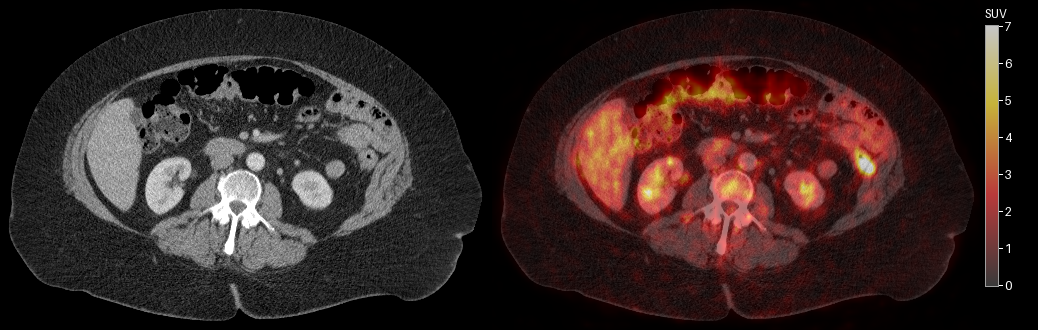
[18F]FDG PET/CT, transverse slice; left: CT; right: fused PET/CT.
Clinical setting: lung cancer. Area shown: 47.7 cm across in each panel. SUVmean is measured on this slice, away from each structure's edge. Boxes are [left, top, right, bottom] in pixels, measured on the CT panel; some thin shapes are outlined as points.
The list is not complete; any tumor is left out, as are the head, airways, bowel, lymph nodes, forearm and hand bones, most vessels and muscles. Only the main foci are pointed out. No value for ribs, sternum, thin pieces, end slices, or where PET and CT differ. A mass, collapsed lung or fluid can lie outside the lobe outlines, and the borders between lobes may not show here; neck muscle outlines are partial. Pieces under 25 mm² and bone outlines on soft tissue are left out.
Abdomen.
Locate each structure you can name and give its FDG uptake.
Anatomy and uptake:
- Gallbladder: [131, 109, 141, 124]
- Left kidney: [293, 171, 332, 207]; SUVmean about 3.1
- Right kidney: [145, 157, 190, 213]; SUVmean about 3.4
- Liver: [87, 99, 141, 210]; SUVmean about 3.2
- Aorta: [247, 152, 264, 170]; SUVmean about 1.5
- Inferior vena cava: [211, 154, 233, 168]; SUVmean about 2.1
- Left deep back muscles: [237, 228, 301, 268]; SUVmean about 1.0
- Right deep back muscles: [160, 220, 226, 264]; SUVmean about 1.0
- Left psoas: [260, 183, 281, 219]; SUVmean about 1.7
- Right psoas: [191, 175, 216, 208]; SUVmean about 1.0
- Vertebrae (parts of two levels): outline 236,171 250,172 258,179 259,194 253,208 273,228 261,221 250,224 244,214 239,214 232,251 227,253 225,243 230,236 233,215 227,211 213,219 212,211 200,212 222,201 220,182 and [222, 214, 227, 222] and [242, 219, 247, 225]; SUVmean about 3.2
On PET there is increased uptake at [309, 184, 319, 192], in or next to the left kidney (peak SUV 6.0 in this picture). On PET there is increased uptake at [151, 188, 160, 198] and [164, 169, 166, 180], in or next to the right kidney (brightest of these: peak over SUV 7, where the scale ends).
There is also increased uptake at [365, 153, 382, 174] and [173, 97, 181, 103] (brightest of these: peak over SUV 7, where the scale ends), outside the named organs.